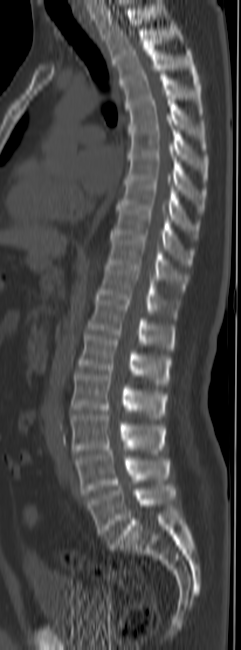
Sagittal CT following the curve of the spine, bone window.
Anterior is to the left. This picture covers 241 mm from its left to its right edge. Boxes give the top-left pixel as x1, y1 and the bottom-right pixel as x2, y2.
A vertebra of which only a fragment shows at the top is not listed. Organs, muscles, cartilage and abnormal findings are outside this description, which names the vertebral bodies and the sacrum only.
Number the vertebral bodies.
C7: x1=87 y1=0 x2=104 y2=15 (only partly shown). T1 at x1=96 y1=14 x2=117 y2=36. T2: x1=108 y1=34 x2=128 y2=56. T3 at x1=118 y1=55 x2=142 y2=79. T4: x1=123 y1=80 x2=150 y2=104. T5: x1=130 y1=105 x2=157 y2=125. T6: x1=131 y1=130 x2=159 y2=154. The T7 vertebra is at x1=129 y1=155 x2=159 y2=180. T8 at x1=124 y1=184 x2=155 y2=209. T9: x1=116 y1=210 x2=150 y2=236. The T10 vertebra is at x1=109 y1=240 x2=144 y2=269. T11: x1=102 y1=270 x2=135 y2=299. T12 at x1=89 y1=300 x2=127 y2=334. L1: x1=81 y1=335 x2=116 y2=369. The L2 vertebra is at x1=73 y1=375 x2=109 y2=409. L3: x1=71 y1=415 x2=109 y2=449. L4 at x1=76 y1=455 x2=116 y2=490. L5: x1=89 y1=490 x2=127 y2=530. Sacrum and coccyx: x1=109 y1=515 x2=199 y2=634.